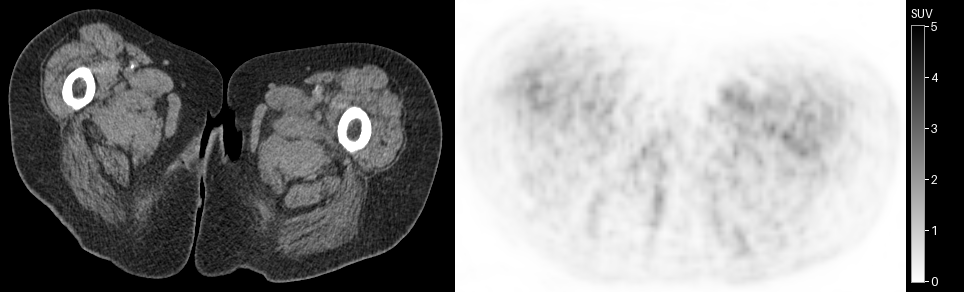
FDG PET/CT, axial view; left: CT; right: PET, darker meaning more uptake.
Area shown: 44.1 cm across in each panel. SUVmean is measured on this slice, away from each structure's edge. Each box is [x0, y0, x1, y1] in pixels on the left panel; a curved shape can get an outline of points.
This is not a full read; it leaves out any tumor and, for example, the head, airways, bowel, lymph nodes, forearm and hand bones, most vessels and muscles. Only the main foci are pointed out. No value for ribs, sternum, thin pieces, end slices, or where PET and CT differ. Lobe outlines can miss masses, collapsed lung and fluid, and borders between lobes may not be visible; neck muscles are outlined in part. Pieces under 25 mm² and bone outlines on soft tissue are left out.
Level of the upper thighs, below the pelvic bones.
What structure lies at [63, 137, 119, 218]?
Right gluteus maximus, SUVmean about 0.6.
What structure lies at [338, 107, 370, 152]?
Left femur, SUVmean about 1.4.
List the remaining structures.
Right femur: [62, 67, 94, 109]; SUVmean about 1.5
Left gluteus maximus: [284, 176, 359, 250]; SUVmean about 0.6